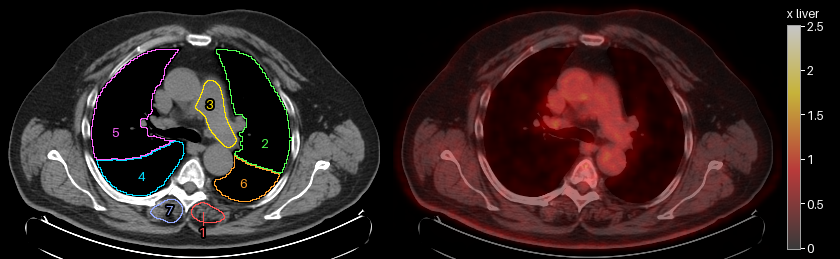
18F-FDG PET/CT, axial view; CT on the left, PET fused with CT on the right.
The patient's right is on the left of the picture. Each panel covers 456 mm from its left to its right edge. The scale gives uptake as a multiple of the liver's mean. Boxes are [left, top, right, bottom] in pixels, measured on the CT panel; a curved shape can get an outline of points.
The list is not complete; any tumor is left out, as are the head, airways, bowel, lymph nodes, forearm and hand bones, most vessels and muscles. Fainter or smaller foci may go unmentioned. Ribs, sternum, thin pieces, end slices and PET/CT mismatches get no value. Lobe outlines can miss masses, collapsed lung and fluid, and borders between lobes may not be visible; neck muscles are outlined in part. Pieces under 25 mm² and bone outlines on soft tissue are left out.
Chest.
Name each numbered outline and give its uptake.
1: left deep back muscles, mean uptake 0.3 times the liver's
2: left upper lobe, mean uptake 0.2 times the liver's
3: pulmonary artery, mean uptake 0.8 times the liver's
4: right lower lobe, mean uptake 0.3 times the liver's
5: right upper lobe, mean uptake 0.2 times the liver's
6: left lower lobe, mean uptake 0.2 times the liver's
7: right deep back muscles, mean uptake 0.3 times the liver's
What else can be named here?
Aorta: [164, 69, 198, 100] and [203, 145, 233, 176]; mean uptake 0.9 times the liver's
Left scapula: outline 320,160 329,164 326,168 319,168 314,173 307,189 301,195 289,201 282,208 279,217 266,218 266,215 298,195 308,185 315,165
Right scapula: outline 53,150 58,152 63,159 74,182 86,190 104,209 97,209 92,198 71,181 64,165 60,161 48,156
Sternum: [188, 34, 210, 45]
Vertebra: [177, 160, 203, 187] and [170, 189, 205, 210]; mean uptake 0.8 times the liver's
Right ribs: [110, 48, 140, 76] and [87, 91, 96, 107] and [82, 119, 89, 137] and outline 86,156 91,158 105,182 126,196 146,197 166,188 173,179 174,184 153,205 117,200 96,180
Left ribs: [280, 93, 294, 114] and [292, 133, 299, 158] and outline 283,177 286,177 283,185 272,198 260,205 252,206 257,205